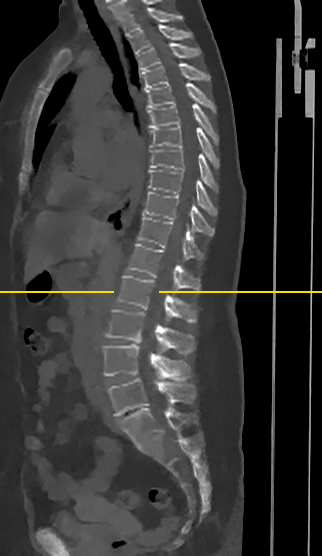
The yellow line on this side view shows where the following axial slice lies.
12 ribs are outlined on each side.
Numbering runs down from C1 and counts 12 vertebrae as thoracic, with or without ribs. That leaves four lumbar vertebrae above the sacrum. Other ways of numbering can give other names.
Level: L1.
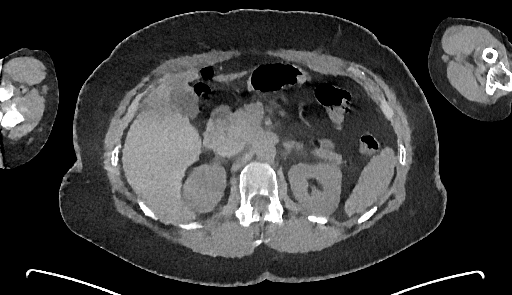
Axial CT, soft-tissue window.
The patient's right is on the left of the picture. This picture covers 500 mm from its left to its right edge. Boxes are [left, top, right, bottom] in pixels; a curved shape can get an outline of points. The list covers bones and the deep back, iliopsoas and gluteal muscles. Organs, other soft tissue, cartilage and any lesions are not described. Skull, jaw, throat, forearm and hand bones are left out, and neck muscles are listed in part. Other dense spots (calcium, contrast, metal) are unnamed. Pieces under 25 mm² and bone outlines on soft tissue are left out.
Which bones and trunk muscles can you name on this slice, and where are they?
[{"structure": "part of T12", "location": "[247, 216, 258, 221] and [267, 213, 274, 221]"}, {"structure": "L1 vertebra", "location": "[235, 162, 283, 224]"}, {"structure": "left 10th rib", "location": "[400, 145, 405, 162]"}, {"structure": "left 11th rib", "location": "[358, 207, 376, 221]"}, {"structure": "left 12th rib", "location": "[307, 216, 327, 223]"}, {"structure": "right 10th rib", "location": "[112, 145, 119, 164]"}, {"structure": "right 11th rib", "location": "[138, 202, 156, 218]"}, {"structure": "right 12th rib", "location": "[180, 224, 199, 227]"}, {"structure": "right humerus", "location": "[0, 109, 22, 128]"}, {"structure": "left deep back muscles", "location": "[272, 216, 334, 250]"}, {"structure": "right deep back muscles", "location": "[186, 222, 256, 253]"}, {"structure": "right psoas", "location": "[231, 188, 236, 203]"}]